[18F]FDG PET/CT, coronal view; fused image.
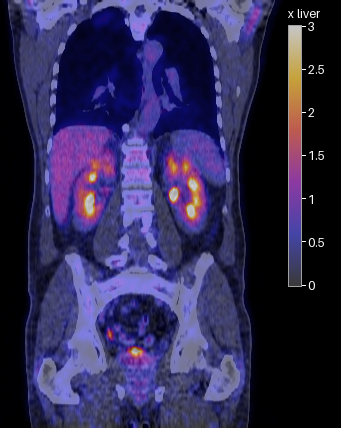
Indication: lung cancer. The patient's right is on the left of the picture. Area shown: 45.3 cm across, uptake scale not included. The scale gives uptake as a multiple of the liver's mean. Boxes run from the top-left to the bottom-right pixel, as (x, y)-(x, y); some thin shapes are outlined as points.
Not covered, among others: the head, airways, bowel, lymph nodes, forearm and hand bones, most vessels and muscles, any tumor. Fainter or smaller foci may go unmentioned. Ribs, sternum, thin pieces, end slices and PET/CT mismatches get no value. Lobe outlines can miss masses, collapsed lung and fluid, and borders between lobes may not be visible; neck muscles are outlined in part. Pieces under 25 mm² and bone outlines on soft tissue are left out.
The plane lies in the back part of the trunk.
| Structure | Location | Uptake |
|---|---|---|
| left kidney | (163, 162)-(206, 233) | about 1.7 x liver |
| right kidney | (73, 153)-(115, 230) | about 1.6 x liver |
| liver | (50, 125)-(108, 224) | mean uptake on this slice 1.1 times the whole liver's mean |
| lower lobe of the left lung | (153, 62)-(219, 143) | about 0.4 x liver |
| lower lobe of the right lung | (54, 53)-(140, 136) | about 0.4 x liver |
| upper lobe of the left lung | (147, 12)-(214, 96) | about 0.2 x liver |
| upper lobe of the right lung | (58, 9)-(138, 83) | about 0.3 x liver |
| spleen | (170, 131)-(224, 186) | about 0.7 x liver |
| aorta | (139, 100)-(160, 133) and (144, 41)-(162, 65) | about 0.7 x liver |
| pulmonary artery | (167, 69)-(178, 86) | - |
| left gluteus maximus | (223, 419)-(224, 427) | - |
| left gluteus medius | (202, 266)-(237, 355) | about 0.2 x liver |
| right gluteus medius | (37, 262)-(69, 358) | about 0.3 x liver |
| left gluteus minimus | outline (201, 303) (208, 330) (217, 344) (217, 352) (213, 352) (205, 340) (199, 318) | - |
| right gluteus minimus | outline (72, 303) (75, 303) (77, 309) (75, 330) (64, 352) (58, 355) (57, 358) (52, 358) (62, 343) (66, 330) (67, 316) | about 0.4 x liver |
| left psoas muscle | (153, 187)-(179, 261) | about 0.2 x liver |
| left iliopsoas muscle | (180, 266)-(190, 280) | - |
| right psoas muscle | (94, 191)-(119, 255) | about 0.3 x liver |
| right iliacus muscle | (84, 262)-(93, 274) | - |
| left iliac bone and acetabulum | (170, 253)-(213, 371) | about 0.4 x liver |
| left ischiopubic ramus | (155, 387)-(164, 402) | - |
| right iliac bone and acetabulum | (65, 253)-(105, 371) | about 0.5 x liver |
| right ischiopubic ramus | (116, 384)-(124, 399) | - |
| sacrum | (96, 272)-(178, 308) | about 0.6 x liver |
| left clavicle | (196, 0)-(210, 8) | - |
| right clavicle | (78, 0)-(86, 2) | - |
| left femur | (205, 356)-(239, 399) and (181, 344)-(206, 368) | about 0.3 x liver |
| right femur | (37, 341)-(97, 405) | about 0.3 x liver |
| left humerus | (228, 0)-(251, 18) | about 0.2 x liver |
| right humerus | (29, 0)-(53, 11) | about 0.4 x liver |
| left scapula | (206, 0)-(242, 43) and (237, 87)-(239, 96) | about 0.5 x liver |
| right scapula | (37, 0)-(77, 30) | about 0.5 x liver |
| vertebrae (parts of 11 levels) | (132, 0)-(149, 2) and outline (116, 0) (135, 3) (134, 16) (144, 15) (146, 11) (145, 3) (151, 3) (152, 6) (156, 6) (157, 3) (161, 3) (161, 5) (158, 5) (154, 11) (150, 12) (149, 21) (130, 21) (131, 12) (124, 8) (123, 5) (117, 5) and (131, 22)-(146, 36) and (135, 37)-(138, 40) and (130, 137)-(141, 143) and (122, 147)-(148, 165) and (122, 169)-(150, 186) and (122, 191)-(152, 208) and (123, 212)-(151, 230) and (118, 234)-(128, 246) and (147, 234)-(155, 246) and (106, 253)-(126, 268) and (148, 256)-(165, 268) and (128, 266)-(146, 271) | about 0.8 x liver |
| right ribs | (95, 0)-(115, 8) and (125, 19)-(128, 24) and (67, 25)-(75, 33) and (59, 44)-(64, 52) and (53, 62)-(58, 74) and (51, 81)-(56, 90) and (50, 97)-(55, 105) and (51, 116)-(54, 127) and (47, 141)-(50, 152) and (45, 172)-(47, 183) and (45, 206)-(49, 215) | - |
| left ribs | (162, 3)-(193, 18) and (201, 28)-(207, 36) and (210, 47)-(215, 58) and (214, 66)-(218, 77) and (216, 81)-(220, 93) and (216, 97)-(220, 108) and (217, 116)-(220, 127) and (221, 137)-(224, 149) and (227, 169)-(229, 180) and (223, 206)-(226, 211) | - |
On PET there is increased uptake at (169, 187)-(178, 202), (170, 159)-(176, 171) and (186, 178)-(199, 218), in or next to the left kidney (brightest of these: peak above the display maximum of 3 x liver). Increased uptake in or close to the right kidney lies at (84, 194)-(94, 215) and (89, 172)-(96, 180); highest among them: peak above the display maximum of 3 x liver.
There is also increased uptake at (131, 347)-(141, 355) (peak above the display maximum of 3 x liver).